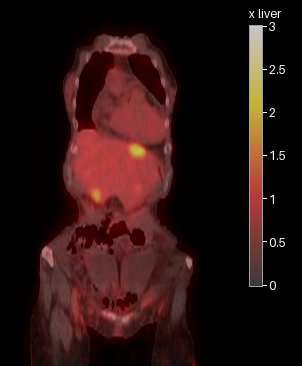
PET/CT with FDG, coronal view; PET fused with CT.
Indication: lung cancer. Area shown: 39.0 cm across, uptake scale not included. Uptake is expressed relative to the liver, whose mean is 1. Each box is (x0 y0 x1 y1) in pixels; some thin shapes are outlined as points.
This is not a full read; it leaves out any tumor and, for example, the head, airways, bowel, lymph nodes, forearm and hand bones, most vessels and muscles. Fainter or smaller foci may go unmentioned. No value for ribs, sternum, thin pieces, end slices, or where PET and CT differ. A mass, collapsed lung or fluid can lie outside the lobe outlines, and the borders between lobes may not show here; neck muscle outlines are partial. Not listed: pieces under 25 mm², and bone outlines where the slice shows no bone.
The plane lies in the front part of the trunk.
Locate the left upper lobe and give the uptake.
At (130 56 164 102); mean uptake 0.3 times the liver's.
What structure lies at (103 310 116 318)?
Right pubic bone near the pubic tubercle.
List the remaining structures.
Right upper lobe: (81 53 113 87); mean uptake 0.3 times the liver's
Liver: (74 131 157 199); here 1.0 times the whole liver's mean away from the focus
Left pubic bone near the pubic tubercle: (122 316 128 321)
Right ventricle: (108 88 151 143); mean uptake 0.7 times the liver's
Right atrium: (95 91 108 115)
Right ilium: (42 247 52 265)
Left ribs: (152 59 156 65) and (160 75 164 83) and (166 97 168 105) and (165 119 168 127) and (165 144 170 152)
Left ventricle: (149 122 161 137)
Aorta: (108 81 119 93)
Sternum: (106 41 135 55)
Right iliopsoas: (55 269 71 306)
Myocardium: (140 113 165 143)
Right external iliac or femoral artery: (71 291 77 315)
Left ilium: (186 260 190 268)
Right middle lobe: (77 78 99 127); mean uptake 0.3 times the liver's
Right ribs: (86 53 90 62) and (75 78 78 87) and (73 100 75 105) and (73 119 77 127) and (71 144 75 152)
Focal uptake in the liver, at (132 147 142 152): peak uptake 2.3 times the liver's mean.